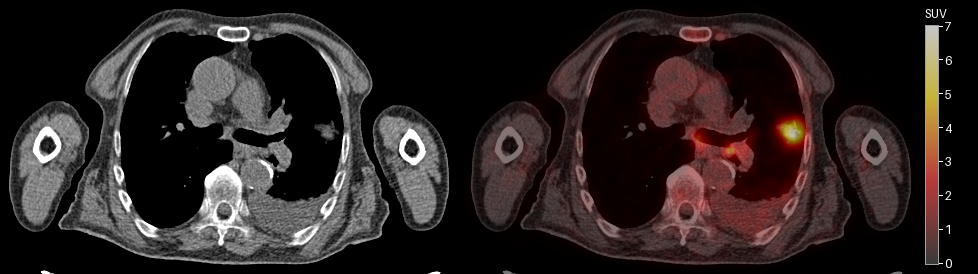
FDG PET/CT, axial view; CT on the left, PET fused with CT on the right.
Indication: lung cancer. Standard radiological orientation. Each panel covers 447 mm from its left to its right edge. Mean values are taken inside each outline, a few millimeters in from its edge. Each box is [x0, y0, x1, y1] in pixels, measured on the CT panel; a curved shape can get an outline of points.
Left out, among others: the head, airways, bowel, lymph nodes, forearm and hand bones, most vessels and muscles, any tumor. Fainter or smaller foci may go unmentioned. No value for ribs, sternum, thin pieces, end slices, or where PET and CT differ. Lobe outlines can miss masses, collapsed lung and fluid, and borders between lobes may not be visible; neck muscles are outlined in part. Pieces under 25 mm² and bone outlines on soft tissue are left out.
Chest.
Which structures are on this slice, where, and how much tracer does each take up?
The left lower lobe is at [253, 155, 334, 231], SUVmean 0.9. Right lower lobe, [126, 140, 230, 227], SUVmean 0.2. Left upper lobe, [249, 35, 341, 170], SUVmean 0.3. Right upper lobe, [120, 34, 232, 177], SUVmean 0.2. Aorta, [194, 57, 235, 99] and [240, 158, 272, 190], SUVmean 1.0. Pulmonary artery [234, 80, 261, 124] and [280, 148, 287, 156]: SUVmean 0.9. Left deep back muscles, [228, 231, 258, 250], SUVmean 0.5. The right deep back muscles are at [186, 228, 216, 244], SUVmean 0.5. Left humerus [399, 129, 424, 164]: SUVmean 0.2. The right humerus is at [33, 126, 60, 162], SUVmean 0.3. Sternum: [217, 26, 249, 41]. The vertebrae (parts of two levels) are at [191, 171, 253, 234] and [217, 229, 225, 244], SUVmean 1.3. Right ribs at [125, 44, 147, 96] and [115, 132, 120, 153] and [115, 165, 123, 183] and [120, 191, 130, 210] and [199, 199, 208, 214] and [136, 219, 156, 236]. Left ribs at [325, 59, 339, 91] and [341, 133, 348, 161] and [334, 172, 343, 190] and [321, 198, 334, 217] and [241, 201, 247, 214] and [290, 225, 316, 244].
There is a focus of increased uptake in the left lung field, in or next to the left upper lobe (peak SUV 6.7 in this picture), at [316, 118, 344, 146]. A focus of increased uptake lies in the chest, left of the midline, at [262, 145, 272, 155]; peak SUV 3.9 in this picture. There is a focus of increased uptake in the chest, near the midline (peak SUV 3.2 in this picture), at [232, 134, 241, 146].